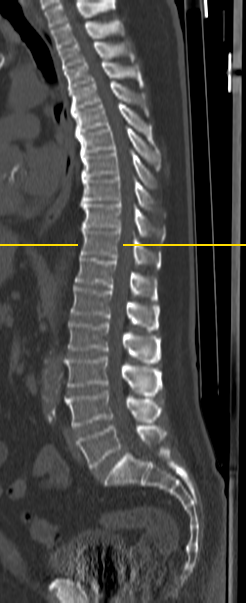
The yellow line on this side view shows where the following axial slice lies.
The line crosses the T11 vertebral body.
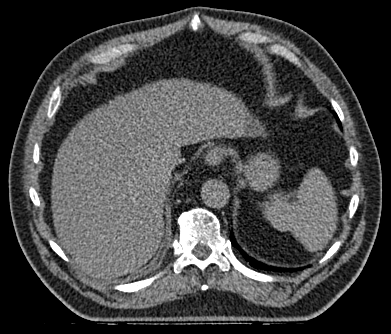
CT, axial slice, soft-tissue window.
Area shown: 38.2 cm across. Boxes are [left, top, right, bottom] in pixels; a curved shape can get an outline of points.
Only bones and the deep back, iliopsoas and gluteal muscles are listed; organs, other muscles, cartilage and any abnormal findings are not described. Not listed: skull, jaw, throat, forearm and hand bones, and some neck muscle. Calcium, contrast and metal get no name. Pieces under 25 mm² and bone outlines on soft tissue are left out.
T11: [175, 208, 229, 273]. The left rib 7 is at [332, 100, 343, 120]. Left rib 8 at [350, 146, 357, 164]. The left rib 9 is at [350, 195, 357, 216]. The left rib 10 is at [321, 241, 339, 260]. Left rib 11 at outline 227,241 232,254 244,268 258,274 268,275 272,280 255,279 238,270 223,252 223,246. The right rib 7 is at [49, 88, 60, 116]. Right rib 8 at [33, 143, 38, 162]. The right rib 9 is at [30, 188, 38, 204]. Right rib 10: [50, 240, 66, 259]. The right rib 11 is at [115, 278, 152, 291] and [174, 243, 181, 257]. Left paraspinal muscles at [207, 269, 271, 299]. Right paraspinal muscles: [141, 269, 198, 301].